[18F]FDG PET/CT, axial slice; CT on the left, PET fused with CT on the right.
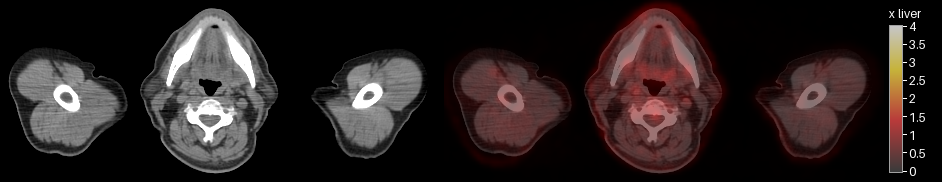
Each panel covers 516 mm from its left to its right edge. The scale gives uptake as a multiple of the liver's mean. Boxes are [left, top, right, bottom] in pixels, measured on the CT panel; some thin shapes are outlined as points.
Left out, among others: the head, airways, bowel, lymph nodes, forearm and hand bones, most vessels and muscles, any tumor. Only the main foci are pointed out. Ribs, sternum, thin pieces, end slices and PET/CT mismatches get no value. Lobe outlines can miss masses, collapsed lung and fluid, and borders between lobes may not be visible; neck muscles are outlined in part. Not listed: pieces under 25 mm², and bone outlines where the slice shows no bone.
Level of the middle cervical spine.
Left humerus, [353, 83, 381, 108], mean uptake 0.3 times the liver's. Right humerus [54, 85, 79, 111]: mean uptake 0.5 times the liver's. The cervical vertebra is at outline 209,99 215,100 223,108 232,108 235,113 228,124 212,132 210,141 205,141 204,129 188,120 185,109 190,105 196,112 198,106, mean uptake 0.8 times the liver's.